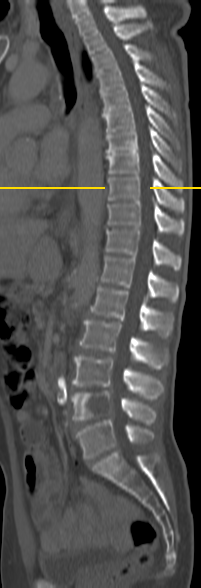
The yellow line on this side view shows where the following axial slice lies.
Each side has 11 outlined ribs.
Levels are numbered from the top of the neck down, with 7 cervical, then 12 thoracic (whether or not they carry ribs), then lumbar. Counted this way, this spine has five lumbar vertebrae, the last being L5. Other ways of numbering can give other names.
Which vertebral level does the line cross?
Level: T9.
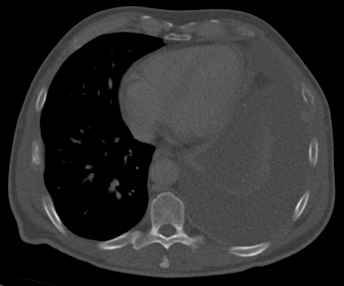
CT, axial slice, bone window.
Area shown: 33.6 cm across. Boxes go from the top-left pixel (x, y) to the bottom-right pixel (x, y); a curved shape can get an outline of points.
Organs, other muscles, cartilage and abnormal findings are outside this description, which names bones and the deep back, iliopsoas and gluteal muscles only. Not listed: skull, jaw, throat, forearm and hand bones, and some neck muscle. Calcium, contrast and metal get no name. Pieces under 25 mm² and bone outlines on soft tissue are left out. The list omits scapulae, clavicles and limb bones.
On this slice:
Part of T8: (160, 257) to (168, 268)
T9 vertebra: (132, 192) to (202, 249)
Left 6th rib: (302, 87) to (313, 103)
Left 7th rib: (309, 139) to (316, 166)
Left 8th rib: (293, 192) to (307, 220)
Left 9th rib: (229, 244) to (267, 255)
Right 6th rib: (35, 89) to (45, 111)
Right 7th rib: (32, 144) to (39, 164)
Right 8th rib: (43, 198) to (65, 234)
Right 9th rib: (100, 230) to (139, 248)
Sternum: (165, 33) to (189, 39)
Left deep back muscles: (171, 247) to (219, 266)
Right deep back muscles: (119, 246) to (161, 266)